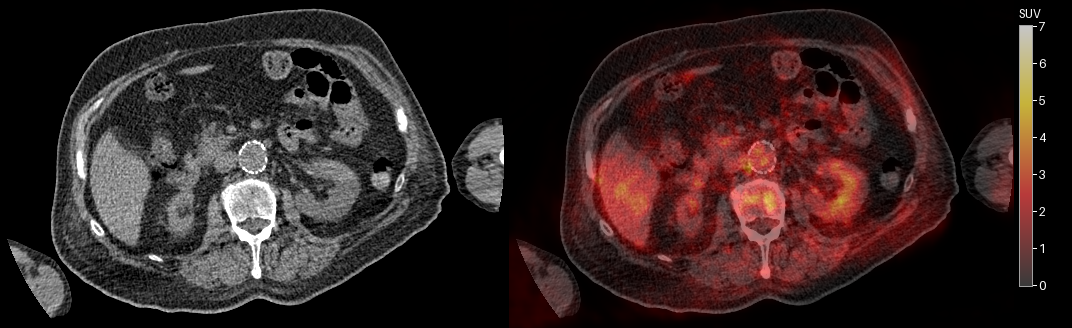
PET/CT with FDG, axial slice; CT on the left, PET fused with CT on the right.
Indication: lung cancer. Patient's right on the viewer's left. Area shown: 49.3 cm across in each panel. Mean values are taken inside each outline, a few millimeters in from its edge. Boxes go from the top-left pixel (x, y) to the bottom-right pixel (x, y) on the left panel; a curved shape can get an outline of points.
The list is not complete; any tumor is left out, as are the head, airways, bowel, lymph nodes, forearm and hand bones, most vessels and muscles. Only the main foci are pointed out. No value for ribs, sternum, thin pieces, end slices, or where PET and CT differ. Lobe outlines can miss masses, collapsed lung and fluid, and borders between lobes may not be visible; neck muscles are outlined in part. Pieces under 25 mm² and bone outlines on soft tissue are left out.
Abdomen.
| Structure | Location | Uptake |
|---|---|---|
| left kidney | (296, 159) to (360, 220) | SUVmean 2.7 |
| right kidney | (167, 190) to (193, 232) | SUVmean 1.7 |
| liver | (90, 132) to (150, 245) and (184, 65) to (210, 74) | SUVmean 2.2 |
| pancreas | (196, 125) to (235, 163) | SUVmean 1.9 |
| aorta | (237, 139) to (266, 172) | SUVmean 2.5 |
| inferior vena cava | (214, 150) to (236, 172) | SUVmean 2.1 |
| left deep back muscles | (264, 236) to (330, 280) | SUVmean 1.4 |
| right deep back muscles | (184, 244) to (250, 286) | SUVmean 1.1 |
| left psoas | (282, 192) to (298, 221) | - |
| right psoas | (207, 199) to (223, 237) | SUVmean 0.9 |
| vertebra | (222, 179) to (276, 277) | SUVmean 2.7 |
| right ribs | (91, 219) to (103, 234) and (148, 255) to (161, 260) | - |
| left ribs | (398, 110) to (406, 129) and (396, 173) to (403, 189) | - |
Increased uptake in or close to the left kidney lies at (329, 198) to (334, 204); peak SUV 4.7 in this picture.